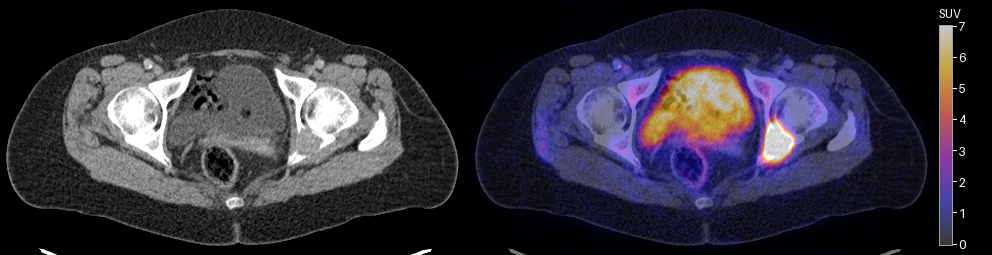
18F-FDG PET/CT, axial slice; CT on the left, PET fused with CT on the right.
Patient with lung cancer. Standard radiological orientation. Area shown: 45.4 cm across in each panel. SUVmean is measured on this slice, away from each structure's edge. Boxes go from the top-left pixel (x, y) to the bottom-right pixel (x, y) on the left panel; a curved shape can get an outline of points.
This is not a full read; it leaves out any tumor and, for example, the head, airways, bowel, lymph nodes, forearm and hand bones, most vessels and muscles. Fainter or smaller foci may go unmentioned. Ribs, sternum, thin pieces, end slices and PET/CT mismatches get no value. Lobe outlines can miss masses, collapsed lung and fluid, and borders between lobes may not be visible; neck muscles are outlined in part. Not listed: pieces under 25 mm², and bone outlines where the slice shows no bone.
The slice passes through the pelvis.
Urinary bladder (215, 65) to (284, 137): peak above SUV 7, the top of the scale. The left femoral artery is at (315, 59) to (324, 67). Right external iliac or femoral artery: (144, 60) to (152, 68). Left femoral vein at (304, 64) to (314, 73). The right femoral vein is at (152, 65) to (162, 73). The left gluteus maximus is at outline (394, 144) (396, 155) (373, 174) (274, 203) (258, 203) (255, 197) (260, 185) (266, 182) (287, 178) (297, 171) (310, 170) (348, 154) (373, 153), SUVmean 0.7. Right gluteus maximus, outline (72, 142) (126, 154) (163, 175) (199, 185) (207, 191) (210, 201) (205, 206) (177, 203) (103, 180) (75, 158), SUVmean 0.7. Right gluteus medius (67, 94) to (85, 137): SUVmean 1.2. Right gluteus minimus at (83, 99) to (93, 127). Left iliopsoas (320, 64) to (353, 86): SUVmean 0.8. Right iliopsoas, (114, 64) to (145, 80), SUVmean 1.0. Left acetabulum, superior pubic ramus and ischium outline (275, 70) (292, 78) (308, 79) (316, 85) (314, 92) (303, 99) (300, 117) (304, 122) (307, 118) (314, 127) (334, 138) (325, 146) (309, 150) (305, 157) (293, 164) (289, 163) (289, 156) (300, 146) (295, 104) (278, 86): SUVmean 2.1 away from the focus. Right hip bone around the acetabulum outline (189, 70) (193, 70) (187, 87) (167, 105) (162, 150) (168, 160) (163, 163) (129, 143) (126, 136) (146, 130) (154, 123) (155, 114) (160, 113) (160, 102) (155, 103) (147, 92) (151, 90) (149, 84) (177, 78): SUVmean 1.7. The coccyx or lowest sacrum is at (226, 198) to (239, 207). Left femur, (305, 87) to (359, 136) and (359, 113) to (386, 150), SUVmean 1.0. Right femur (107, 87) to (156, 135): SUVmean 0.7.
Increased uptake in or close to the urinary bladder lies at (174, 68) to (282, 143); peak above SUV 7, the top of the scale.
There is a focus of increased uptake at the edge of the left hip bone (peak above SUV 7, the top of the scale), at (293, 119) to (325, 163).